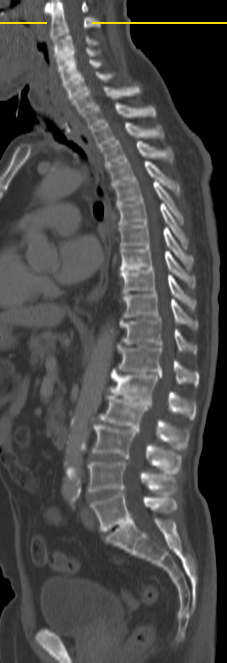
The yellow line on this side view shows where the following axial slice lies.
The line crosses the C2 vertebral body.
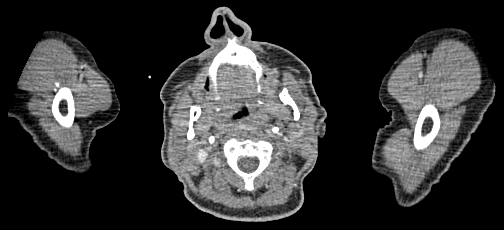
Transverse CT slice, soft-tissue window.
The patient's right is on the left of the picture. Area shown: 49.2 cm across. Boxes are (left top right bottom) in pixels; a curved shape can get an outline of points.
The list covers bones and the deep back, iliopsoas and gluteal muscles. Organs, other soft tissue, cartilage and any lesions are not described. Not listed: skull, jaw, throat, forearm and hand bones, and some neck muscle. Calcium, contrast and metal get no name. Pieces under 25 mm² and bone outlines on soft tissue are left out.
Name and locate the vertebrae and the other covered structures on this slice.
Labeled structures:
- C2 vertebra: (224 139 271 189)
- Left humerus: (414 103 439 150)
- Right humerus: (52 86 74 128)